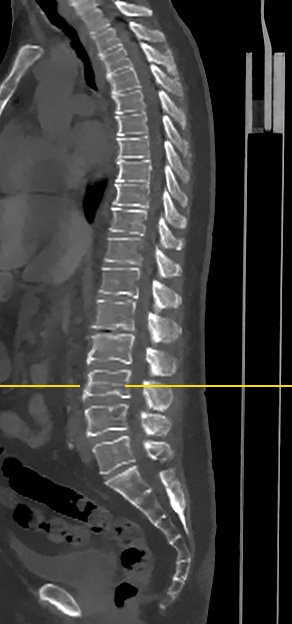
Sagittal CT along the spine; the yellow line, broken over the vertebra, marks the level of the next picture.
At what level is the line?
Level: L3.
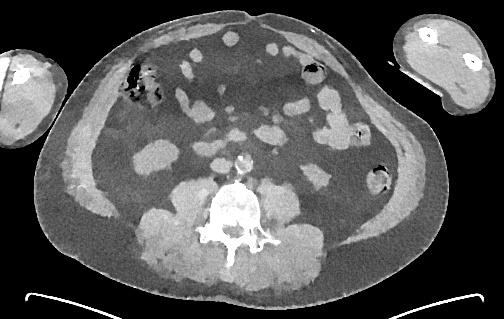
Axial CT, soft-tissue window.
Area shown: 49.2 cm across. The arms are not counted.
Tissue areas on this L3 slice:
Skeletal muscle: 199 cm², mean density 39 HU
Visceral fat: 322 cm², mean density -84 HU
Subcutaneous fat: 227 cm², mean density -88 HU